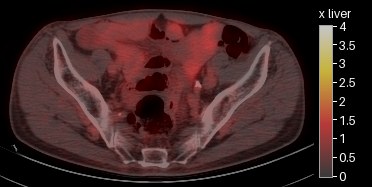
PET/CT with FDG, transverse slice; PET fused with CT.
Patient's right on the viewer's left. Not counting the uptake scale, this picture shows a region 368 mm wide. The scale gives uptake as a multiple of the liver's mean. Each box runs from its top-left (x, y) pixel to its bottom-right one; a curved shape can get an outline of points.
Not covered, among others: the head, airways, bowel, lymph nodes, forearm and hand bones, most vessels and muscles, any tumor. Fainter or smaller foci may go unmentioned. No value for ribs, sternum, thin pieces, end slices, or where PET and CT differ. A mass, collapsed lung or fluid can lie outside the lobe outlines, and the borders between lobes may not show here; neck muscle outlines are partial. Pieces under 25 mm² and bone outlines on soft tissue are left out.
Pelvis.
Structures:
- Left iliac artery: (206, 67) to (210, 73)
- Right iliac artery: (114, 58) to (120, 68)
- Left iliac vein: (202, 75) to (215, 89)
- Right iliac vein: (108, 64) to (116, 75)
- Left gluteus maximus: outline (266, 121) (279, 126) (271, 137) (210, 161) (195, 162) (199, 155) (221, 145) (233, 135); mean uptake 0.3 times the liver's
- Right gluteus maximus: outline (30, 116) (49, 118) (86, 140) (109, 149) (117, 157) (117, 163) (111, 164) (83, 156) (49, 142) (31, 128) (28, 123); mean uptake 0.3 times the liver's
- Left gluteus medius: outline (286, 58) (293, 61) (298, 75) (296, 94) (288, 111) (279, 116) (262, 117) (232, 129) (232, 124) (241, 112) (281, 79); mean uptake 0.3 times the liver's
- Right gluteus medius: outline (33, 51) (37, 55) (36, 73) (40, 81) (83, 118) (84, 124) (73, 124) (55, 115) (35, 114) (26, 109) (20, 94) (20, 76) (25, 58); mean uptake 0.3 times the liver's
- Left gluteus minimus: outline (276, 49) (285, 56) (277, 82) (262, 96) (239, 109) (239, 105) (264, 83) (269, 74) (270, 55); mean uptake 0.2 times the liver's
- Right gluteus minimus: outline (44, 42) (48, 46) (53, 75) (76, 105) (55, 92) (41, 77) (38, 53); mean uptake 0.3 times the liver's
- Left iliopsoas: outline (261, 39) (265, 40) (264, 45) (236, 80) (226, 83) (212, 74) (208, 64) (213, 56) (222, 53) (232, 62) (236, 62) (247, 55); mean uptake 0.3 times the liver's
- Right iliopsoas: (59, 34) to (108, 81); mean uptake 0.3 times the liver's
- Left ilium: outline (268, 43) (266, 76) (262, 85) (232, 112) (203, 147) (199, 147) (197, 134) (203, 126) (205, 111) (217, 95) (248, 71); mean uptake 0.3 times the liver's
- Right ilium: outline (54, 38) (60, 42) (72, 67) (98, 91) (105, 103) (114, 133) (111, 142) (104, 140) (76, 99) (57, 81) (54, 73); mean uptake 0.3 times the liver's
- Sacrum: (139, 148) to (168, 167) and (174, 134) to (196, 163) and (114, 131) to (134, 162); mean uptake 0.3 times the liver's